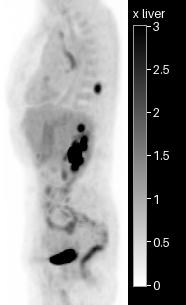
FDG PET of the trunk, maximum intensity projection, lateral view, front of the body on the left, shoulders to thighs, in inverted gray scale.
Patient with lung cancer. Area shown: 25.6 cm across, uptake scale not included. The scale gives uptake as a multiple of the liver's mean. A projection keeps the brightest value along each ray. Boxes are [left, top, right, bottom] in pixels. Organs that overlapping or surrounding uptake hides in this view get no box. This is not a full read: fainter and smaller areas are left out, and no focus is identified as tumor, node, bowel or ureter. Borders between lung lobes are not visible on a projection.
Urinary bladder, [45, 247, 77, 265], peak above 3 times the liver's mean, the top of the scale. Kidney region [61, 117, 93, 178]: peak above 3 times the liver's mean, the top of the scale.
A focus of increased uptake lies at the level of the chest, at [92, 82, 101, 94]; peak above 3 times the liver's mean, the top of the scale. There is a focus of increased uptake at the level of the chest (peak uptake 1.8 times the liver's mean), at [64, 52, 77, 70].
Further areas of uptake project over the abdomen or pelvis at [80, 244, 101, 263]; peak uptake 2.7 times the liver's mean.